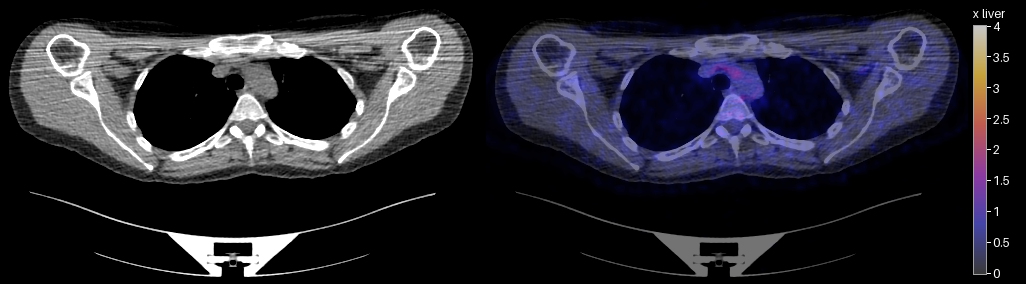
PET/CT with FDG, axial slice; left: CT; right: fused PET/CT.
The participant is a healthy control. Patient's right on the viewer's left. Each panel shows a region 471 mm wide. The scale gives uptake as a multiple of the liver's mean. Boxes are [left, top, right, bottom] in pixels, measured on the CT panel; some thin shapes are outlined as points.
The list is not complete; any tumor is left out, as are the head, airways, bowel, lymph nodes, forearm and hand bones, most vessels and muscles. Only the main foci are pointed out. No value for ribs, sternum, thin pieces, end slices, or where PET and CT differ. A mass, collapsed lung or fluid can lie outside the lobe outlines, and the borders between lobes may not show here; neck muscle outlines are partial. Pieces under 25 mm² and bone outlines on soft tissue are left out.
The slice passes through the chest.
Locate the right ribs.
At [135, 70, 147, 89] and [128, 113, 134, 129] and outline 227,125 208,149 185,159 172,158 172,154 195,147 and [137, 137, 150, 150].
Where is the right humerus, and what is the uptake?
At [46, 34, 89, 77]; about 0.3 x liver.
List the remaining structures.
Left clavicle: [264, 46, 273, 53]
Vertebrae (parts of two levels): [232, 94, 264, 119] and [255, 125, 264, 132] and [231, 127, 240, 132] and [231, 131, 240, 138] and [266, 134, 282, 144] and [243, 136, 253, 155] and [215, 136, 230, 147]; about 0.8 x liver
Right paraspinal muscles: [214, 140, 245, 162]; about 0.4 x liver
Aorta: [262, 79, 271, 89]
Left ribs: [294, 50, 305, 58] and [338, 70, 353, 87] and [355, 102, 362, 115] and outline 265,115 270,123 289,134 302,139 319,140 324,142 325,146 322,149 311,149 284,141 264,118 and [342, 123, 354, 138]
Sternum: [212, 34, 269, 54]
Right scapula: outline 86,71 90,72 105,126 144,163 151,165 150,169 109,135 96,109 73,92 72,80; about 0.5 x liver
Upper lobe of the right lung: [135, 58, 235, 149]; about 0.2 x liver
Left humerus: [401, 27, 440, 70]; about 0.2 x liver
Lower lobe of the left lung: [295, 127, 340, 137]
Left paraspinal muscles: [254, 140, 284, 161]; about 0.4 x liver
Left scapula: outline 400,67 414,74 414,84 391,102 375,135 339,161 345,153 362,144 382,120; about 0.4 x liver
Upper lobe of the left lung: [265, 59, 354, 132]; about 0.2 x liver